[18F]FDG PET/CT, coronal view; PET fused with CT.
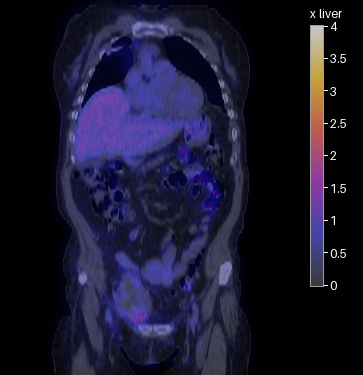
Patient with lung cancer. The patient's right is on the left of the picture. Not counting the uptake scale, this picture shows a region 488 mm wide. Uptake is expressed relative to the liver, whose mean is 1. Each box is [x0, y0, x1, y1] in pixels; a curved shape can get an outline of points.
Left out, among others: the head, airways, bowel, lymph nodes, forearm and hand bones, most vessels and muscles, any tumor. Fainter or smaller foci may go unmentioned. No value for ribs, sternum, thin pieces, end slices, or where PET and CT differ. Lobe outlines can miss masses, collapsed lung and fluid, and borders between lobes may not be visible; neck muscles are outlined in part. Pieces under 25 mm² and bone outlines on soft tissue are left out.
The plane lies in the front part of the trunk.
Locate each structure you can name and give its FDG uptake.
The gallbladder is at [82, 156, 104, 165], mean uptake 0.6 times the liver's. Liver [75, 87, 183, 165]: mean uptake on this slice 1.0 times the whole liver's mean. The right lower lobe is at [84, 87, 93, 102]. Right middle lobe, [89, 66, 128, 90], mean uptake 0.2 times the liver's. The left upper lobe is at outline 166,37 180,37 181,41 184,41 185,44 190,44 207,62 216,78 222,105 221,102 211,102 202,84 195,80 194,77 191,77 190,74 187,74 186,71 181,71 177,65 174,65 165,49 164,41, mean uptake 0.2 times the liver's. Right upper lobe, [97, 37, 131, 68], mean uptake 0.4 times the liver's. Pancreas at [141, 156, 164, 171]. Stomach, [184, 116, 210, 146] and [132, 159, 140, 165], mean uptake 0.8 times the liver's. The myocardium is at [162, 78, 203, 115], mean uptake 0.5 times the liver's. Right atrium [124, 69, 146, 111]: mean uptake 0.7 times the liver's. The left ventricle is at [173, 81, 198, 111], mean uptake 0.6 times the liver's. Right ventricle, [144, 69, 177, 118], mean uptake 0.7 times the liver's. The aorta is at [140, 53, 153, 74]. The left external iliac or femoral artery is at [192, 303, 197, 321]. Right external iliac or femoral artery at [106, 312, 109, 321]. The left femoral vein is at [189, 319, 191, 324]. The pulmonary artery is at [157, 59, 171, 71]. The left iliopsoas is at [203, 278, 218, 321], mean uptake 0.2 times the liver's. The right iliopsoas is at [89, 287, 98, 315]. The left ilium is at [219, 262, 231, 283], mean uptake 0.4 times the liver's. Left pubic bone near the pubic tubercle: [154, 325, 169, 333]. Right pubic bone near the pubic tubercle: [139, 325, 151, 333]. Right ilium: [79, 275, 85, 283]. Sternum: [133, 22, 166, 36]. The right ribs are at [111, 37, 116, 43] and [99, 50, 104, 58] and [89, 69, 93, 74] and [82, 84, 87, 90] and [78, 97, 82, 102] and [72, 112, 77, 118] and [69, 131, 74, 143]. The left ribs are at [184, 37, 190, 43] and [200, 50, 204, 55] and [211, 66, 215, 71] and [219, 81, 223, 86] and [222, 94, 226, 102] and [228, 109, 232, 118] and [233, 128, 236, 140] and [231, 153, 236, 161].